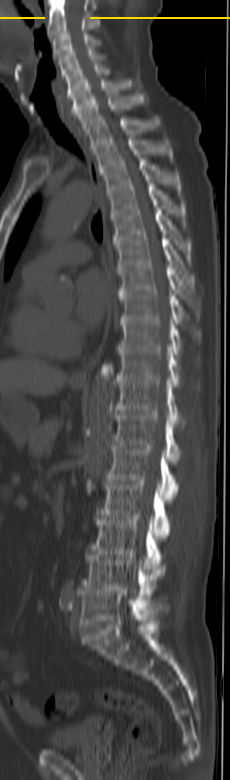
The yellow line on this side view shows where the following axial slice lies.
The line crosses the C2 vertebral body.
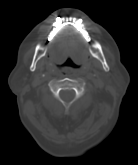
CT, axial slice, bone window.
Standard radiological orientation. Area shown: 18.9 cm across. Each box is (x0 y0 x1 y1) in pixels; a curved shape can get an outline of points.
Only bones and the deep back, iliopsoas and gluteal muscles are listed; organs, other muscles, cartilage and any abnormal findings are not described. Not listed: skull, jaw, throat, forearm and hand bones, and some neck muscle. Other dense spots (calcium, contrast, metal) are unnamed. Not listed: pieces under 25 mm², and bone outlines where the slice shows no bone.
[{"structure": "C2 vertebra", "location": "(48 78 84 109)"}]